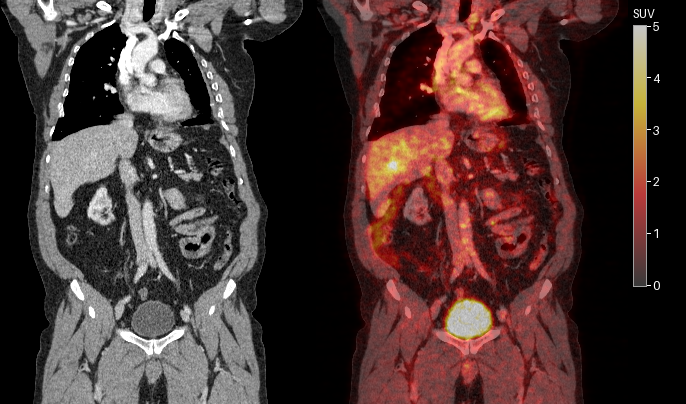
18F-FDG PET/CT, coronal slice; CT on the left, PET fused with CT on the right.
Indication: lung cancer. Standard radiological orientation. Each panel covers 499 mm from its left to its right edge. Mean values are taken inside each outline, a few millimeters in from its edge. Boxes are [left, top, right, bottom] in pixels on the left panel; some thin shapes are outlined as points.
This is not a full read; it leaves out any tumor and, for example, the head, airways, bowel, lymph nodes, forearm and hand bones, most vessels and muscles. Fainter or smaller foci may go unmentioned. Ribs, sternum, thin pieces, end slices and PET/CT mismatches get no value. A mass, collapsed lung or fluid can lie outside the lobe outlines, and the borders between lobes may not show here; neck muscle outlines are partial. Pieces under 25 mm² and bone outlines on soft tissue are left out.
The plane lies in the middle of the trunk.
Urinary bladder, [131, 301, 173, 336], peak above SUV 5, the top of the scale. Right kidney at [87, 186, 114, 224]. Liver, [49, 121, 137, 217], SUVmean 2.2 outside the focus. Left lower lobe at [183, 111, 209, 124]. The right lower lobe is at outline 118,102 122,108 121,111 104,115 98,112 95,117 105,117 109,118 108,120 99,121 71,131 57,139 52,138 58,119 62,119 65,115 84,109 114,106, SUVmean 0.4. Right middle lobe [63, 76, 118, 114]: SUVmean 0.6. The left upper lobe is at [164, 38, 209, 111], SUVmean 0.4. Right upper lobe [70, 24, 126, 79]: SUVmean 0.5. Pancreas at [179, 171, 201, 180]. Stomach, [148, 128, 181, 151], SUVmean 1.5. The left thyroid lobe is at [151, 0, 164, 21]. Right thyroid lobe [130, 0, 141, 20]: SUVmean 1.4. Myocardium [160, 76, 191, 121]: SUVmean 2.2. Left atrium, [132, 89, 163, 113], SUVmean 2.2. Left ventricle, [158, 87, 181, 115], SUVmean 2.2. The aorta is at [131, 40, 156, 85] and [141, 199, 156, 248], SUVmean 2.1. The left iliac artery is at outline 154,248 158,250 174,281 169,279 158,266 153,251. Left external iliac or femoral artery at [183, 305, 190, 312]. Right iliac artery: [134, 262, 146, 282] and [122, 295, 129, 301]. Left external iliac or femoral vein at [180, 310, 189, 321]. Left common iliac vein at [148, 256, 154, 268]. Right iliac or femoral vein: [115, 301, 123, 318]. Right common iliac vein at [136, 254, 144, 264]. Inferior vena cava outline 121,153 128,156 135,170 135,180 131,189 139,205 140,229 148,250 146,254 136,253 130,231 126,187 122,182 118,167 and [118, 114, 133, 137]: SUVmean 1.5. The portal and splenic vein is at [174, 169, 184, 173]. The pulmonary artery is at [150, 59, 164, 71], SUVmean 2.4. Left iliopsoas [193, 278, 226, 357]: SUVmean 0.9. Right iliopsoas, [82, 284, 112, 361], SUVmean 0.9. Left pubic bone outline 181,328 184,328 182,334 169,341 157,354 154,349 154,340 166,336 174,329: SUVmean 1.6. The left ilium is at [223, 278, 234, 297]. Left hip bone at [209, 305, 213, 314]. Right pubic bone outline 118,329 129,331 144,340 150,340 151,354 147,354 137,344 124,339 117,331: SUVmean 1.6. Right ilium [70, 278, 83, 299]: SUVmean 1.3. Right hip bone at [89, 306, 93, 317]. The left clavicle is at [174, 9, 187, 21]. Right clavicle at [97, 1, 110, 10]. The right humerus is at [37, 0, 55, 20], SUVmean 0.8. Right ribs at [101, 20, 114, 26] and [85, 32, 92, 39] and [74, 46, 79, 51] and [68, 57, 73, 64] and [65, 74, 68, 80] and [63, 89, 67, 95] and [58, 102, 62, 116] and [49, 126, 54, 134] and [46, 155, 48, 161] and [45, 185, 47, 191]. Left ribs: [172, 31, 182, 40] and [190, 44, 194, 51] and [202, 59, 205, 66] and [207, 72, 212, 78] and [212, 83, 217, 88] and [216, 94, 221, 101] and [218, 108, 222, 116] and [221, 121, 227, 129] and [230, 145, 234, 155] and [239, 179, 242, 183].
A focus of increased uptake lies in the liver, at [71, 160, 81, 169]; peak above SUV 5, the top of the scale.